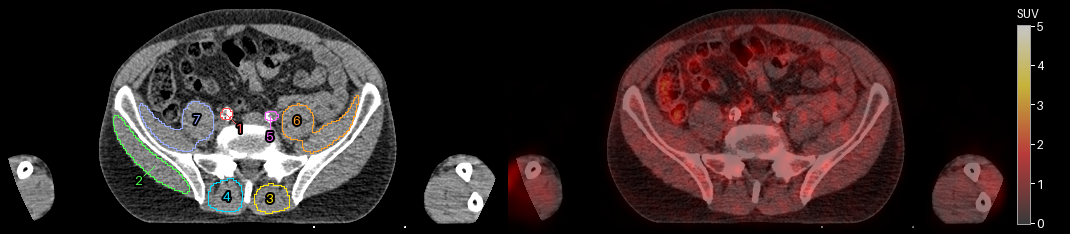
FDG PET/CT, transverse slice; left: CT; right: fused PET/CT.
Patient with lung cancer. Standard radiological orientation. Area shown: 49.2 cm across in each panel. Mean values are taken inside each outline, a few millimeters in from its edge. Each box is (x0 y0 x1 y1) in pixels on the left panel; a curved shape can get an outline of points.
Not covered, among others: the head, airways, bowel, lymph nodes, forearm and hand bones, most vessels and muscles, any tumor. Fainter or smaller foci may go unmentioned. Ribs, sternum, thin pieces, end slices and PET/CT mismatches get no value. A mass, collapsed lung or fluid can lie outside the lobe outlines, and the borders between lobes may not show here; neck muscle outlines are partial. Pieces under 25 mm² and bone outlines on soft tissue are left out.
The slice passes through the pelvis.
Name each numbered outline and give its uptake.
1: right iliac artery
2: right gluteus medius, SUVmean 0.8
3: left deep back muscles, SUVmean 0.7
4: right deep back muscles, SUVmean 0.7
5: left iliac artery
6: left iliopsoas, SUVmean 0.9
7: right iliopsoas, SUVmean 0.8
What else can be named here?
Left iliac vein: (243 112 264 124)
Right iliac vein: (216 120 226 128)
Left gluteus medius: outline 376,111 381,112 381,128 363,167 332,190 308,194 311,183 353,144; SUVmean 0.8
Left ilium: outline 365,83 375,86 379,104 352,142 319,169 296,204 291,195 297,175 311,155 335,145 350,130; SUVmean 1.0
Right ilium: outline 125,85 132,92 142,124 159,144 170,151 190,154 204,183 201,204 182,172 143,142 117,110 116,95; SUVmean 1.1
Sacrum: (194 143 306 179); SUVmean 1.0
Vertebra: (219 125 266 139) and (245 183 250 201)